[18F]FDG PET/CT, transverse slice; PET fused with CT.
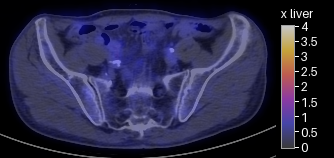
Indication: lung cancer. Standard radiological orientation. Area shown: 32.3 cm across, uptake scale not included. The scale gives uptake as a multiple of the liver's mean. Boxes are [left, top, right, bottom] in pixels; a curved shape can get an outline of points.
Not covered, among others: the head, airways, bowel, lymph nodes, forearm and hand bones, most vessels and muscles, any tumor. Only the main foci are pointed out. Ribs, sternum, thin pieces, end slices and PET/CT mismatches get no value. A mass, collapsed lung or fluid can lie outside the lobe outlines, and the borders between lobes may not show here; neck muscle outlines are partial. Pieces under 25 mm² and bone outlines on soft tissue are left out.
Pelvis.
| Structure | Location | Uptake |
|---|---|---|
| left iliac vein | [165, 54, 176, 64] | - |
| right iliac vein | [106, 52, 113, 60] | - |
| left deep back muscles | [149, 129, 165, 138] | - |
| right deep back muscles | [113, 130, 135, 139] | - |
| left gluteus maximus | outline 238,94 244,94 246,98 243,107 235,115 186,137 176,136 176,131 204,108 | mean uptake 0.3 times the liver's |
| right gluteus maximus | [26, 97, 109, 141] | mean uptake 0.2 times the liver's |
| left gluteus medius | outline 257,45 261,48 262,57 250,81 201,104 206,89 218,77 243,61 | mean uptake 0.3 times the liver's |
| right gluteus medius | outline 19,46 27,61 42,77 73,97 73,105 46,96 31,95 21,88 13,63 14,52 | mean uptake 0.3 times the liver's |
| left gluteus minimus | [219, 66, 230, 73] | - |
| right gluteus minimus | outline 31,33 40,59 63,83 62,85 42,74 30,60 27,39 | - |
| left iliopsoas | [174, 33, 229, 67] | mean uptake 0.2 times the liver's |
| right iliopsoas | [51, 36, 105, 71] | mean uptake 0.3 times the liver's |
| left ilium | outline 232,14 242,16 248,22 249,41 236,59 208,79 193,111 186,120 181,121 178,108 190,72 211,66 224,54 233,36 230,19 | mean uptake 0.4 times the liver's |
| right ilium | outline 40,18 45,19 47,37 61,63 88,79 100,113 101,120 98,124 94,124 87,117 65,81 43,62 35,24 | mean uptake 0.5 times the liver's |
| sacrum | [90, 71, 188, 137] | mean uptake 0.4 times the liver's |